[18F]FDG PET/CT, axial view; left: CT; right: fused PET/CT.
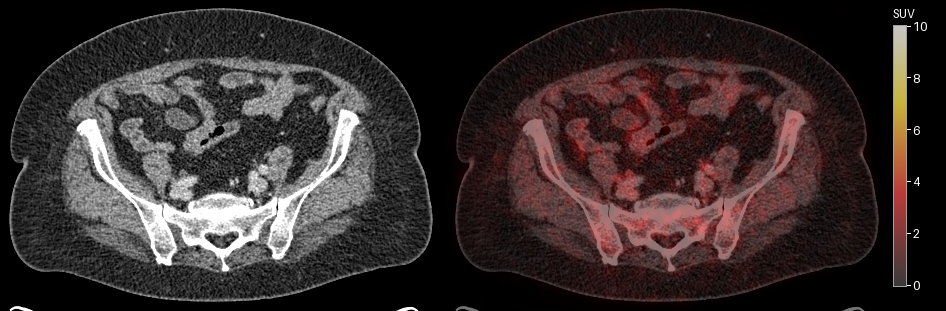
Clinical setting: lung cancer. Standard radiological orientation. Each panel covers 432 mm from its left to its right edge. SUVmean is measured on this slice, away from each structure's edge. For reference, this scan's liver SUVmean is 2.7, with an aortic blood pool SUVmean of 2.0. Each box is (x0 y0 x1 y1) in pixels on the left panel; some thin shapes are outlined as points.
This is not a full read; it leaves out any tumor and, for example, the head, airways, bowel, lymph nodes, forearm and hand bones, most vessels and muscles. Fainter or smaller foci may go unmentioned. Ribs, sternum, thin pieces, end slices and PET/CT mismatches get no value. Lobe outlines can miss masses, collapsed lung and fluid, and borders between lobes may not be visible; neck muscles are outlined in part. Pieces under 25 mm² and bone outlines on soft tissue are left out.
The slice passes through the pelvis.
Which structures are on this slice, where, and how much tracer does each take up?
| Structure | Location | Uptake |
|---|---|---|
| left iliac artery | (258 164 265 174) | - |
| right iliac artery | (178 176 196 186) | - |
| left iliac vein | (251 178 267 192) | - |
| right iliac vein | (171 182 187 197) | - |
| left deep back muscles | (231 245 263 268) | SUVmean about 0.7 |
| right deep back muscles | (180 249 217 269) | SUVmean about 0.7 |
| left gluteus maximus | (298 216 351 249) | SUVmean about 0.7 |
| right gluteus maximus | (83 225 148 260) | SUVmean about 0.7 |
| left gluteus medius | (298 138 371 227) | SUVmean about 1.1 |
| right gluteus medius | (61 159 147 238) | SUVmean about 1.0 |
| right gluteus minimus | (80 142 97 175) | - |
| left iliacus | outline 329,121 336,125 330,161 316,177 288,191 286,185 325,146 | SUVmean about 0.9 |
| left psoas | (266 147 291 180) | SUVmean about 1.1 |
| right iliopsoas | (107 147 170 198) | SUVmean about 1.2 |
| left ilium | outline 342,109 353,112 358,118 350,131 346,156 337,170 306,195 292,226 291,242 283,256 276,259 267,241 270,227 278,216 279,198 289,197 303,189 324,171 335,148 | SUVmean about 1.7 |
| right ilium | outline 84,120 95,120 115,177 133,194 161,206 161,217 175,244 169,265 156,262 149,233 136,207 96,170 89,140 76,130 | SUVmean about 1.6 |
| sacrum | (162 200 277 265) | SUVmean about 1.8 |
| vertebra | (210 194 231 199) | - |